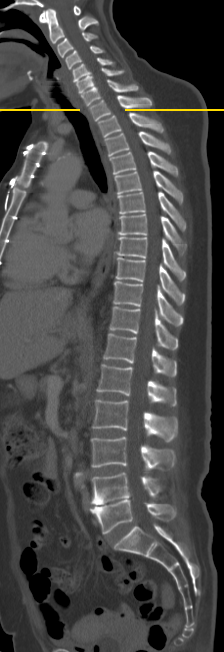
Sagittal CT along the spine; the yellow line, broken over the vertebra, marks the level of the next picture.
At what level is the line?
The slice is at T1.
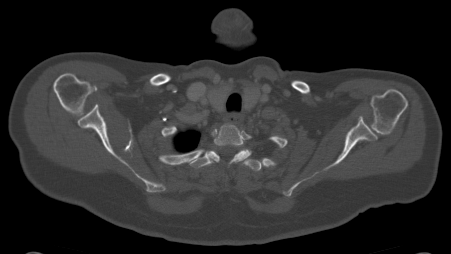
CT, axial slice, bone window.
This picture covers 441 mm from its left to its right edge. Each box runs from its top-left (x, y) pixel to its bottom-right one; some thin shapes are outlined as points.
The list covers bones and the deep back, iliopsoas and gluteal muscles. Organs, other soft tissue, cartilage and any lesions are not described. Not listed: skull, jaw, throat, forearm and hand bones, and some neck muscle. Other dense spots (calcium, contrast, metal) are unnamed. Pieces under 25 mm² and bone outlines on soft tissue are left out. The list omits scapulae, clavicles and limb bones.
Labeled structures:
T1 vertebra: (213, 125) to (243, 144) and (229, 150) to (251, 163)
Part of T2: (190, 151) to (219, 167) and (244, 159) to (260, 170) and (238, 150) to (246, 154)
Left 1st rib: (269, 136) to (286, 147)
Left 2nd rib: (258, 158) to (272, 166)
Right 1st rib: (161, 127) to (175, 137)
Right 2nd rib: (160, 148) to (206, 164)
Left deep back muscles: (232, 165) to (257, 189)
Right deep back muscles: (192, 164) to (222, 187)